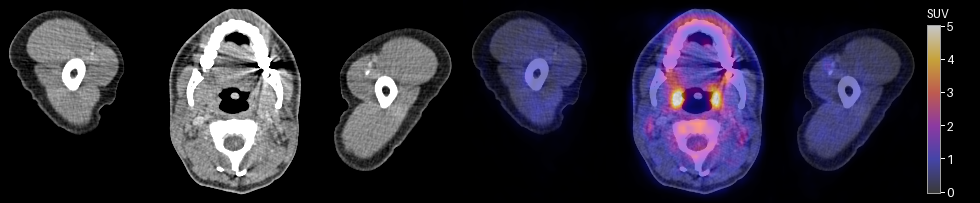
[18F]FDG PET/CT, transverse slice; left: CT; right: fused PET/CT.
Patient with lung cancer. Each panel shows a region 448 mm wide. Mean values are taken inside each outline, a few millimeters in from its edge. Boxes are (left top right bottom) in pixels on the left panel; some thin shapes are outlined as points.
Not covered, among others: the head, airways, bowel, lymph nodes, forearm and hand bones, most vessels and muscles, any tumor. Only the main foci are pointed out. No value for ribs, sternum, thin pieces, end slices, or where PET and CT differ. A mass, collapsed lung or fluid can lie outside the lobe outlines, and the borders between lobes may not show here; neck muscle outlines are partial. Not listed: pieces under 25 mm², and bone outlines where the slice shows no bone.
Level of the upper cervical spine.
The left humerus is at (375 76 396 108), SUVmean about 0.7. Right humerus (62 58 84 90): SUVmean about 0.8. Cervical vertebra (210 120 255 168): SUVmean about 2.7.
A focus of increased uptake lies at the level of the upper neck, right of the midline, in front of the spine, at (207 74 222 109); peak over SUV 5, where the scale ends. There is a focus of increased uptake at the level of the upper neck, left of the midline, in front of the spine (peak over SUV 5, where the scale ends), at (246 84 259 109). There is a focus of increased uptake at the level of the upper neck, over 4 cm in front of the spine (peak SUV 2.8 in this picture), at (244 19 251 23).